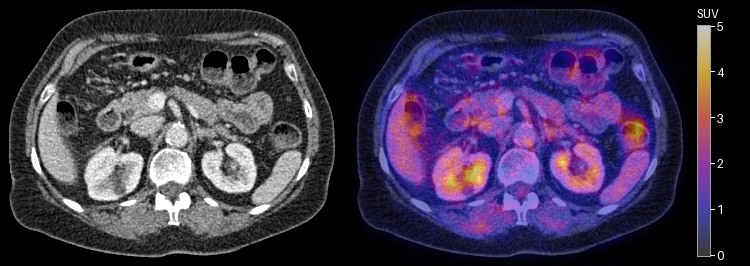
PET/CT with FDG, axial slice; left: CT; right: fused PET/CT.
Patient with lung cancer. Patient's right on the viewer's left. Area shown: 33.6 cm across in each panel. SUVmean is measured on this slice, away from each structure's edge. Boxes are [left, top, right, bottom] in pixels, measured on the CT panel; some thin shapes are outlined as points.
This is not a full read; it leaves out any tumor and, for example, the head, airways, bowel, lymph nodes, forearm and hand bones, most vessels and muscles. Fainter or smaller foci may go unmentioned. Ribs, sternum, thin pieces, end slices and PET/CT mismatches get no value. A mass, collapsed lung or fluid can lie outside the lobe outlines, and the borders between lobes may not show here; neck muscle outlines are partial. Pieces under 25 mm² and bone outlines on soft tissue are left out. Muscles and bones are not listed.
Abdomen.
On this slice:
Left adrenal gland: [196, 124, 215, 138]
Left kidney: [202, 144, 255, 192]; SUVmean 2.7
Right kidney: [85, 147, 143, 200]; SUVmean 2.9
Liver: [37, 94, 75, 183]; SUVmean 2.3
Pancreas: outline 176,87 209,99 215,105 216,120 213,123 223,125 236,140 210,129 213,127 199,117 192,104 171,93 and [117, 88, 156, 117]; SUVmean 1.8
Spleen: [251, 150, 301, 203]; SUVmean 2.0
Stomach: [128, 53, 158, 70]
Aorta: [165, 124, 187, 146]; SUVmean 1.9
Inferior vena cava: [130, 114, 163, 135]; SUVmean 1.9
Portal and splenic vein: [150, 91, 166, 110] and [185, 104, 198, 117]; SUVmean 1.6
Increased uptake in or close to the right kidney lies at [119, 166, 131, 180]; peak SUV 4.5 in this picture.
There is also increased uptake at [287, 123, 292, 133] (peak SUV 4.5 in this picture), outside the named organs.